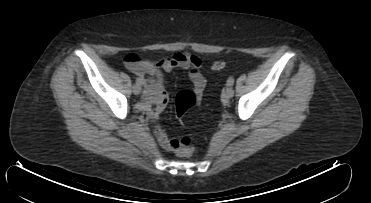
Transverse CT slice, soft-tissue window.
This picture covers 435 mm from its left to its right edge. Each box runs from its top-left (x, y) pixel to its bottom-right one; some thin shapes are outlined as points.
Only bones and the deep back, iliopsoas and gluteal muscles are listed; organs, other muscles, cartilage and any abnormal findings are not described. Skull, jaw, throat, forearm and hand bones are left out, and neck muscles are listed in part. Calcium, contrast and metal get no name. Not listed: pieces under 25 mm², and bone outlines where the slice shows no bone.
The slice passes through the pelvis.
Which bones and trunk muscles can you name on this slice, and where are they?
On this slice:
Left ilium: outline (286, 52) (293, 54) (284, 65) (273, 89) (249, 117) (242, 119) (239, 115) (240, 99) (267, 79)
Right ilium: outline (77, 50) (83, 52) (101, 78) (125, 98) (124, 117) (118, 117) (95, 90) (75, 52)
Sacrum: (155, 159) to (209, 174)
Left gluteus maximus: outline (293, 116) (299, 116) (300, 122) (289, 133) (226, 169) (213, 168) (217, 158) (249, 133) (276, 125)
Right gluteus maximus: outline (65, 111) (76, 115) (93, 128) (133, 145) (150, 161) (153, 169) (144, 170) (84, 147) (67, 130) (63, 118)
Left gluteus medius: (253, 67) to (312, 126)
Right gluteus medius: outline (63, 65) (69, 66) (75, 89) (101, 112) (113, 125) (112, 128) (61, 106) (53, 81) (56, 71)
Left gluteus minimus: outline (289, 60) (295, 61) (297, 68) (287, 85) (277, 96) (261, 106) (262, 101) (277, 84) (283, 67)
Right gluteus minimus: outline (72, 58) (78, 60) (88, 82) (106, 102) (109, 112) (78, 85) (71, 66)
Left iliopsoas: outline (277, 52) (281, 53) (281, 57) (264, 80) (252, 91) (239, 94) (235, 89) (237, 79) (250, 73)
Right iliopsoas: (90, 54) to (130, 94)